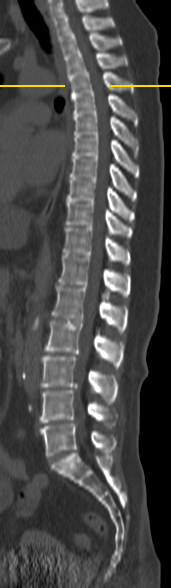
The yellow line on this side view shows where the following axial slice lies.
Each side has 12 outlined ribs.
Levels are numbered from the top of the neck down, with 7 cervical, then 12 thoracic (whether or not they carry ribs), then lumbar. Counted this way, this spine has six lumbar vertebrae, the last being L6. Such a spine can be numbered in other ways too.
The line crosses the T5 vertebral body.
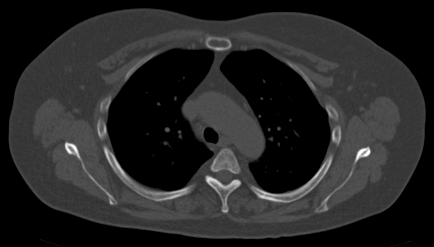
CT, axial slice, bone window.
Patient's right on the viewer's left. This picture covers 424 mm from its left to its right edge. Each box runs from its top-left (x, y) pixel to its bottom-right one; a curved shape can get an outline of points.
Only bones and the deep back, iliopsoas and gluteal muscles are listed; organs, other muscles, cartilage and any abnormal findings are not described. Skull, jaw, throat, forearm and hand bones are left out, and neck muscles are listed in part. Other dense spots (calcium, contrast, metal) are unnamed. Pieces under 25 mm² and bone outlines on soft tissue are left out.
Anatomy:
- T5: (211, 149) to (239, 172) and outline (208, 176) (225, 186) (234, 179) (241, 183) (228, 193) (225, 199) (227, 211) (222, 211) (222, 198) (206, 182)
- Left rib 3: (288, 62) to (314, 91)
- Left rib 4: (326, 106) to (338, 120)
- Left rib 5: (332, 127) to (341, 145)
- Left rib 6: outline (329, 156) (330, 163) (321, 180) (310, 191) (290, 202) (259, 197) (250, 187) (280, 195) (293, 192) (307, 184)
- Right rib 3: (125, 55) to (153, 80)
- Right rib 4: (100, 96) to (110, 112)
- Right rib 5: (97, 119) to (105, 138)
- Right rib 6: outline (105, 147) (125, 175) (141, 189) (172, 192) (194, 186) (187, 193) (164, 200) (138, 194) (114, 171) (106, 157)
- Sternum: (205, 36) to (230, 50)
- Left scapula: outline (363, 147) (369, 147) (369, 154) (355, 163) (349, 178) (329, 197) (327, 208) (317, 211) (316, 209) (322, 201) (347, 178) (357, 151)
- Right scapula: outline (66, 142) (73, 143) (77, 147) (86, 170) (113, 197) (115, 203) (109, 202) (106, 193) (89, 177) (78, 158) (66, 151) (64, 146)
- Left paraspinal muscles: (229, 190) to (262, 214)
- Right paraspinal muscles: (180, 189) to (217, 212)